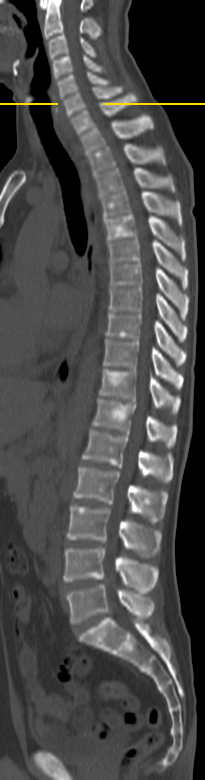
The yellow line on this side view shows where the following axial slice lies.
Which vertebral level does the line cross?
Level: C6.
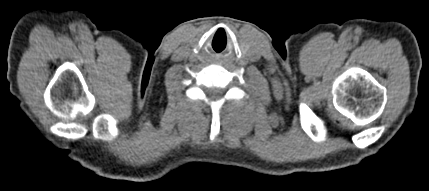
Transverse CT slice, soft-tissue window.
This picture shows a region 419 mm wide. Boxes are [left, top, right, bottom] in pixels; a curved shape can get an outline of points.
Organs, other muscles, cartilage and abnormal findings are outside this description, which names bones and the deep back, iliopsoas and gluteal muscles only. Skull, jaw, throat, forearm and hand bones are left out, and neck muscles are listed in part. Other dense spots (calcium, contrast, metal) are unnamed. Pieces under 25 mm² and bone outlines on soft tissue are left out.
[{"structure": "C6 vertebra", "location": "[189, 66, 243, 87] and [186, 89, 205, 99] and [183, 80, 189, 85]"}, {"structure": "part of C7", "location": "[210, 100, 222, 139] and [226, 89, 245, 98]"}, {"structure": "left clavicle", "location": "[299, 103, 325, 141]"}, {"structure": "right clavicle", "location": "[93, 115, 117, 138]"}, {"structure": "left humerus", "location": "[332, 67, 386, 126]"}, {"structure": "right humerus", "location": "[44, 62, 94, 121]"}, {"structure": "left scapula", "location": "[353, 126, 382, 148]"}, {"structure": "right scapula", "location": "[51, 119, 86, 139]"}, {"structure": "left deep back muscles (part)", "location": "[223, 104, 250, 139]"}, {"structure": "right deep back muscles (part)", "location": "[178, 104, 205, 134]"}]